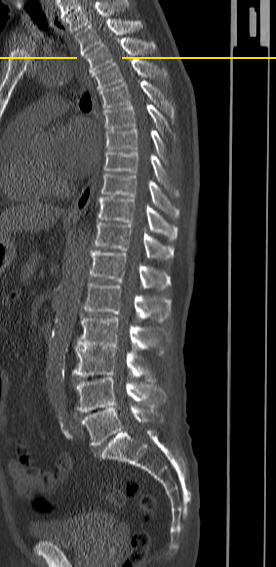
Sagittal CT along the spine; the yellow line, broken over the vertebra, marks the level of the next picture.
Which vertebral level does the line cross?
The line runs through the body of T3.
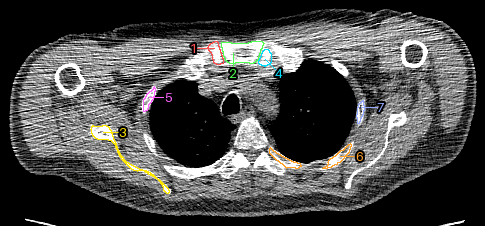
Transverse CT slice, soft-tissue window.
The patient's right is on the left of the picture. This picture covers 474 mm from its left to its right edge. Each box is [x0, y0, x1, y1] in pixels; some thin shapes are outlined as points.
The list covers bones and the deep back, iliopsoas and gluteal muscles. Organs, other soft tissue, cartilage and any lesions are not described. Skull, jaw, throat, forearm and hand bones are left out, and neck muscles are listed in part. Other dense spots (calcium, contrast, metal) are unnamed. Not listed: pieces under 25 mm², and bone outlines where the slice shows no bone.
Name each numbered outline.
1: right clavicle
2: sternum
3: right scapula
4: left clavicle
5: right rib 2
6: left rib 4
7: left rib 3
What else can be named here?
T3: [235, 119, 267, 149]
Part of T4: [221, 153, 248, 176] and [255, 153, 283, 173]
Left rib 1: [287, 48, 302, 70]
Left rib 2: [333, 60, 347, 75]
Right rib 1: [180, 60, 200, 79]
Right rib 3: [144, 134, 155, 153]
Right rib 4: outline 231,150 234,151 232,156 219,172 182,177 172,174 165,167 203,168 215,163
Left humerus: [401, 40, 427, 67]
Right humerus: [54, 63, 84, 95]
Left scapula: outline 401,112 405,115 404,122 389,131 383,152 375,162 368,166 381,152 385,144 390,115 and [345, 169, 360, 188]
Left paraspinal muscles: [257, 170, 291, 192]
Right paraspinal muscles: [217, 171, 248, 193]